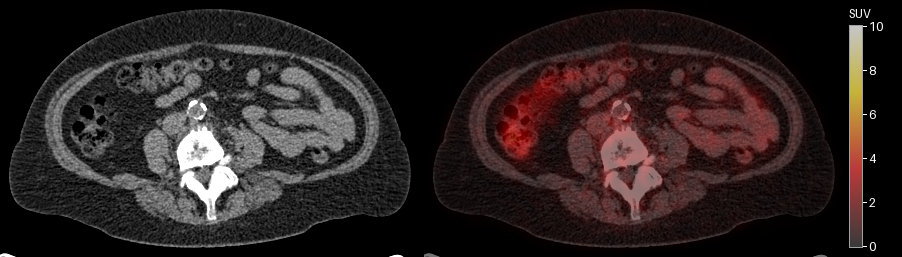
18F-FDG PET/CT, axial slice; CT on the left, PET fused with CT on the right.
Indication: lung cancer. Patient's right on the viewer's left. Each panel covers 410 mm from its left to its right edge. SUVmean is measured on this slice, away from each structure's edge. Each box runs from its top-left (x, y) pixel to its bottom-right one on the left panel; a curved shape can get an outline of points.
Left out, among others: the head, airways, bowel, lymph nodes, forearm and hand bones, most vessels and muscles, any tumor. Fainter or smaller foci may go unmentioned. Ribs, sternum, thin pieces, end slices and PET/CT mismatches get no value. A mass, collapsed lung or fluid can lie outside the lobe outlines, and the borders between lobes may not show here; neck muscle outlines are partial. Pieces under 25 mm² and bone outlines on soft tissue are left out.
The slice passes through the abdomen.
Aorta, (187, 101) to (206, 119), mean SUV 1.4. The IVC is at (162, 112) to (186, 134), mean SUV 1.6. The left paraspinal muscles are at (218, 178) to (277, 219), mean SUV 0.8. The right paraspinal muscles are at (138, 189) to (203, 222), mean SUV 0.9. The left psoas muscle is at (231, 129) to (263, 165), mean SUV 0.9. Right psoas muscle (144, 130) to (170, 172): mean SUV 1.0. Vertebrae (parts of two levels), (178, 129) to (229, 168) and (216, 166) to (237, 183) and (181, 172) to (192, 185) and outline (215, 173) (223, 173) (230, 186) (225, 186) (215, 198) (215, 219) (208, 219) (207, 204) (197, 192) (188, 188) (187, 178) (190, 176) (207, 190), mean SUV 1.3.